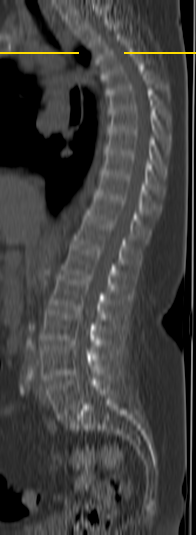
The yellow line on this side view shows where the following axial slice lies.
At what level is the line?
The line runs through the body of T3.
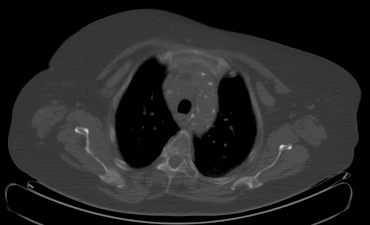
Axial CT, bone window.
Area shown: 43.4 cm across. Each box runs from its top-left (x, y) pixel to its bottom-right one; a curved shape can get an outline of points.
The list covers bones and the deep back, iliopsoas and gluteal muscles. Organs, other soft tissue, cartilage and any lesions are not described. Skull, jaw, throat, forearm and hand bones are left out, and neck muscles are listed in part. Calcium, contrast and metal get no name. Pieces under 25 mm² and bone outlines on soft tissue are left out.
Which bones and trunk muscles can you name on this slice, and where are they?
Labeled structures:
T3: (167, 133) to (189, 155)
Part of T4: outline (169, 152) (168, 165) (175, 169) (185, 160) (195, 179) (191, 179) (182, 171) (178, 171) (169, 180) (168, 172) (157, 167)
Left rib 2: (250, 90) to (261, 127)
Left rib 3: (249, 150) to (256, 161)
Left rib 4: outline (189, 158) (197, 172) (205, 178) (213, 179) (231, 176) (234, 178) (223, 184) (206, 182) (190, 167) (188, 162)
Right rib 2: (113, 75) to (130, 105)
Right rib 3: (110, 127) to (114, 142)
Right rib 4: (116, 159) to (127, 169)
Sternum: (168, 49) to (219, 70)
Left scapula: outline (282, 144) (290, 145) (291, 148) (284, 149) (275, 162) (259, 174) (260, 185) (250, 187) (246, 183) (240, 182) (232, 187) (238, 178) (255, 174) (271, 164)
Right scapula: outline (77, 126) (88, 129) (90, 147) (94, 154) (108, 166) (117, 169) (122, 175) (122, 185) (100, 177) (103, 168) (86, 150) (86, 137) (75, 131)
Left paraspinal muscles: (173, 174) to (193, 189)
Right paraspinal muscles: (143, 171) to (166, 189)